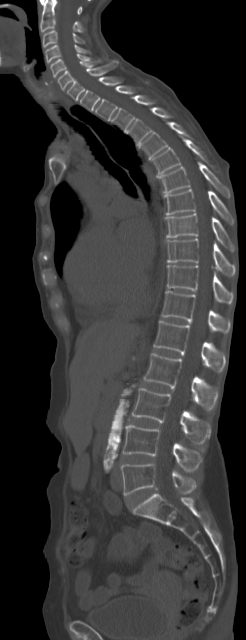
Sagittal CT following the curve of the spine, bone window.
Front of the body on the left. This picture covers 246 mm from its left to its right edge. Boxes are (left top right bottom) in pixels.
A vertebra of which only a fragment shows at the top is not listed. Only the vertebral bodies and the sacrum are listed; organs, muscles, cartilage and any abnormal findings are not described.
C2 at (40 0 56 31) (only partly shown). C3 at (43 31 58 43). The C4 vertebra is at (45 46 59 59). C5 at (52 61 63 72). C6: (59 72 71 85). The C7 vertebra is at (68 84 81 97). T1: (81 91 97 108). The T2 vertebra is at (97 101 114 119). T3 at (114 110 132 129). T4: (130 122 148 140). T5 at (143 134 164 154). T6: (153 150 179 171). T7 at (163 169 187 191). The T8 vertebra is at (167 192 194 212). The T9 vertebra is at (168 216 197 237). T10 at (168 240 198 261). T11: (168 265 197 289). The T12 vertebra is at (162 291 194 318). L1 at (156 322 188 351). L2: (145 355 180 385). L3 at (134 389 170 420). L4: (123 426 158 454). L5: (121 465 155 492). The sacrum and coccyx are at (132 492 224 620).